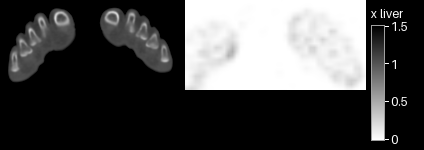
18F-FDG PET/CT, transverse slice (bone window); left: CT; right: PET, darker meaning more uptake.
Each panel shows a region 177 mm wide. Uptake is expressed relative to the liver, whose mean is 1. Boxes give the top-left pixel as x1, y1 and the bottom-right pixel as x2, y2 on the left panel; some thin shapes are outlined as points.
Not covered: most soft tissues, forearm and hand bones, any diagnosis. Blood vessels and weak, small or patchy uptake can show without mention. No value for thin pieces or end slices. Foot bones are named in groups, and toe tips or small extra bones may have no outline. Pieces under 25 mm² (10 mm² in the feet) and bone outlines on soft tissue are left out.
Ankle or foot level.
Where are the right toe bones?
At x1=20 y1=27 x2=40 y2=56 and x1=54 y1=10 x2=69 y2=29 and x1=38 y1=16 x2=47 y2=36 and x1=12 y1=51 x2=18 y2=70.
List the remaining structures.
Left metatarsal and toe bones: outline 130,12 134,14 135,31 144,22 147,37 155,34 157,46 154,49 147,46 145,40 127,28 and x1=105 y1=10 x2=118 y2=26 and x1=161 y1=45 x2=167 y2=61